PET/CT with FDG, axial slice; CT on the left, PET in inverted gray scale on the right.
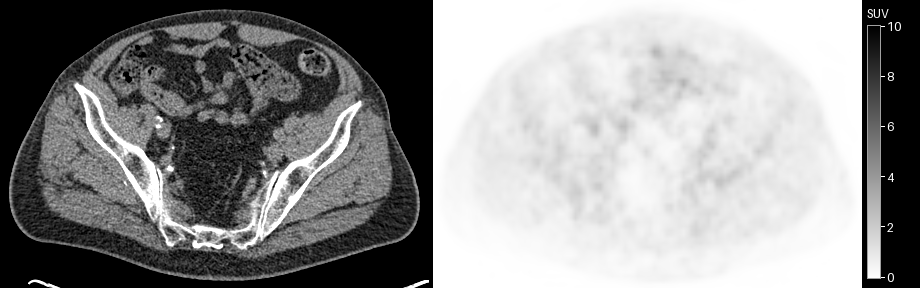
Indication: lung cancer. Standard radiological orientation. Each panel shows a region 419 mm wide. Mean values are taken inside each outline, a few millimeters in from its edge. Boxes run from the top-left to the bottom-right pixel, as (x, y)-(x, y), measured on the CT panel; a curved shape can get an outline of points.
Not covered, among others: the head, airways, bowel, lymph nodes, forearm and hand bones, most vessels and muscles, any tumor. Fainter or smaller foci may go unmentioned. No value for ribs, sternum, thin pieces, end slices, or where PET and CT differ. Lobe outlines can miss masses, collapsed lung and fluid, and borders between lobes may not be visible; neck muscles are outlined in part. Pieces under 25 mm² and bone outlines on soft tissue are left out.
The slice passes through the pelvis.
Outlined structures:
- Left iliac artery: (273, 128)-(281, 139)
- Right external iliac artery: (155, 116)-(161, 127)
- Left external iliac vein: (266, 140)-(283, 161); SUVmean 1.6
- Right external iliac vein: (158, 122)-(169, 138)
- Left gluteus maximus: outline (359, 207) (372, 210) (371, 216) (363, 223) (277, 252) (256, 253) (259, 245) (295, 225); SUVmean 0.8
- Right gluteus maximus: (42, 185)-(160, 246); SUVmean 0.6
- Left gluteus medius: outline (375, 125) (380, 127) (385, 140) (388, 165) (385, 189) (368, 198) (350, 199) (296, 218) (296, 210) (310, 194) (358, 156); SUVmean 0.8
- Right gluteus medius: (42, 105)-(131, 198); SUVmean 0.9
- Left gluteus minimus: outline (359, 111) (366, 111) (374, 119) (374, 126) (362, 146) (348, 163) (323, 178) (315, 179) (319, 171) (343, 152) (352, 132) (353, 117); SUVmean 0.8
- Right gluteus minimus: outline (69, 93) (77, 97) (84, 126) (115, 160) (117, 169) (105, 166) (79, 143) (65, 116) (65, 97); SUVmean 0.9
- Left iliopsoas: (282, 94)-(352, 158); SUVmean 0.8
- Right iliopsoas: (89, 82)-(152, 144); SUVmean 0.8
- Left ilium: outline (359, 100) (360, 106) (349, 124) (348, 141) (342, 152) (312, 176) (280, 223) (261, 236) (264, 211) (279, 174) (322, 144) (332, 132) (336, 119); SUVmean 1.4
- Right ilium: outline (75, 84) (97, 97) (104, 118) (112, 129) (140, 148) (154, 165) (160, 200) (155, 215) (150, 216) (118, 160) (90, 132) (85, 121) (84, 102); SUVmean 1.3
- Sacrum: outline (158, 171) (163, 180) (161, 201) (165, 202) (172, 222) (182, 227) (203, 225) (227, 231) (249, 226) (253, 215) (250, 204) (275, 177) (261, 213) (257, 240) (243, 249) (229, 238) (224, 238) (218, 249) (205, 244) (195, 247) (192, 234) (182, 229) (185, 240) (181, 238) (169, 246) (159, 229) (161, 191); SUVmean 0.7